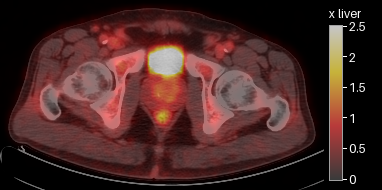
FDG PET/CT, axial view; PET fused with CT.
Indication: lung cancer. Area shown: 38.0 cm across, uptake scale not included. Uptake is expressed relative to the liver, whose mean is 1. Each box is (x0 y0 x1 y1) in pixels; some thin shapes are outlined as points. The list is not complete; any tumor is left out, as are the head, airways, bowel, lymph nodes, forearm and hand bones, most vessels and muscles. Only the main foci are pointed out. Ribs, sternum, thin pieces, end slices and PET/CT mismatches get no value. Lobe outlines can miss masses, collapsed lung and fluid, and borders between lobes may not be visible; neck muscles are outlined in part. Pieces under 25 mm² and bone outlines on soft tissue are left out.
Pelvis.
On this slice:
- Urinary bladder: (148 46 183 77); peak over 2.5 x liver, where the scale ends
- Left femoral artery: (223 42 232 52)
- Right femoral artery: (99 35 107 43)
- Left femoral vein: (214 45 224 58)
- Right femoral vein: (107 38 116 49)
- Left gluteus maximus: (173 123 302 167); mean uptake 0.3 times the liver's
- Right gluteus maximus: (20 112 142 163); mean uptake 0.3 times the liver's
- Right gluteus medius: (37 77 43 88)
- Left iliopsoas: (232 47 258 75); mean uptake 0.3 times the liver's
- Right iliopsoas: (75 38 99 54); mean uptake 0.4 times the liver's
- Left acetabulum, superior pubic ramus and ischium: (185 54 233 133); mean uptake 0.6 times the liver's
- Right acetabulum, superior pubic ramus and ischium: outline 139,50 144,50 143,63 138,70 125,77 118,125 114,128 108,127 91,107 116,87 115,76 107,67 106,61; mean uptake 0.8 times the liver's
- Left femur: (216 70 289 130); mean uptake 0.1 times the liver's
- Right femur: (40 61 111 118); mean uptake 0.2 times the liver's